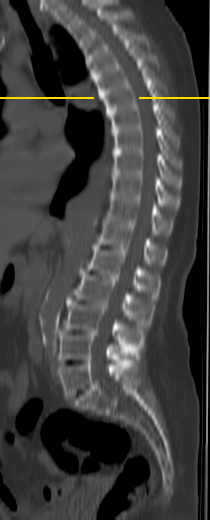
The yellow line on this side view shows where the following axial slice lies.
The line crosses the T6 vertebral body.
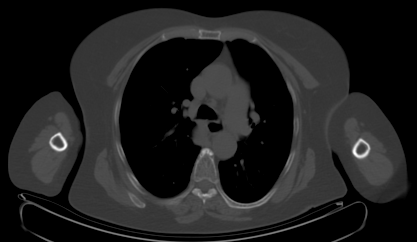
CT, axial slice, bone window.
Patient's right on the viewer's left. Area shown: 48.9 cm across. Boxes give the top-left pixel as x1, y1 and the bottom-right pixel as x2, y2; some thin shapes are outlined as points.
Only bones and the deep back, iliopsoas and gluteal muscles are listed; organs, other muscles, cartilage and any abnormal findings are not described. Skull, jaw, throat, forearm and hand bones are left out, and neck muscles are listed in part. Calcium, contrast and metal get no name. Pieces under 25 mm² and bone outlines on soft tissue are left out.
[{"structure": "T6", "location": "x1=193 y1=149 x2=217 y2=183 and x1=192 y1=190 x2=215 y2=201"}, {"structure": "part of T7", "location": "x1=208 y1=189 x2=215 y2=192"}, {"structure": "sternum", "location": "x1=198 y1=29 x2=221 y2=39"}, {"structure": "left humerus", "location": "x1=352 y1=137 x2=369 y2=158"}, {"structure": "right humerus", "location": "x1=49 y1=132 x2=67 y2=151"}, {"structure": "right scapula", "location": "x1=128 y1=192 x2=144 y2=206"}, {"structure": "left paraspinal muscles", "location": "x1=207 y1=198 x2=228 y2=212"}, {"structure": "right paraspinal muscles", "location": "x1=179 y1=196 x2=200 y2=212"}, {"structure": "right ribs", "location": "x1=133 y1=43 x2=153 y2=64 and x1=115 y1=101 x2=119 y2=124 and x1=117 y1=144 x2=124 y2=162 and x1=128 y1=174 x2=142 y2=193"}, {"structure": "left ribs", "location": "x1=288 y1=84 x2=295 y2=103 and x1=293 y1=119 x2=297 y2=135 and x1=284 y1=152 x2=293 y2=173 and outline 217,186 231,200 243,204 256,202 272,190 275,190 260,205 239,208 229,205"}]